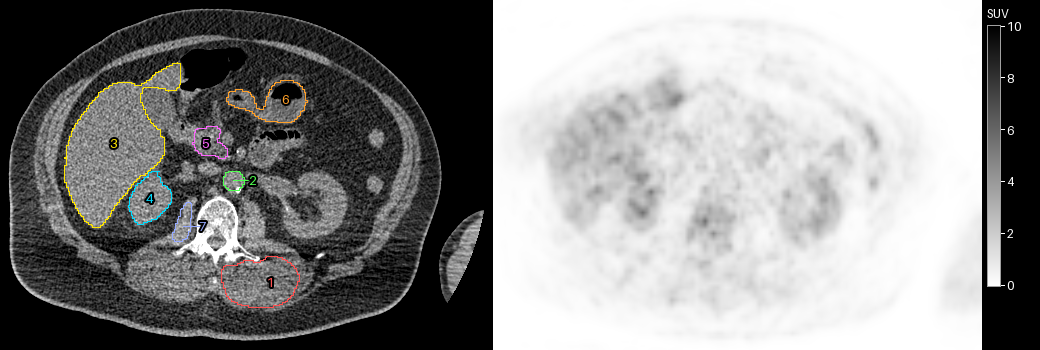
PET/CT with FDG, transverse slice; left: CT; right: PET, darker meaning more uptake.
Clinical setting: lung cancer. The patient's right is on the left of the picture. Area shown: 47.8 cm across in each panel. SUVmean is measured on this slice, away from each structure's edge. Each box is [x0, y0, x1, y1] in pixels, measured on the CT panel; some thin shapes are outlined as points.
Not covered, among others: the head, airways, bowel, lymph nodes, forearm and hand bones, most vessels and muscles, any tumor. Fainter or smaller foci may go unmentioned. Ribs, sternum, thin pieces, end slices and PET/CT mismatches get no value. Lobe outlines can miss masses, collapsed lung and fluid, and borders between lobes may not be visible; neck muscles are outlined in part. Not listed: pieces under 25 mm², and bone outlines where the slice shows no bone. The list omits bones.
Abdomen.
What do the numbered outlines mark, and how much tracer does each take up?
1: left deep back muscles, SUVmean 1.1
2: aorta, SUVmean 1.3, below the liver
3: liver, SUVmean 2.4
4: right kidney, SUVmean 3.2, above the liver
5: pancreas, SUVmean 1.4, below the liver
6: stomach, SUVmean 0.6, well below the liver
7: right psoas, SUVmean 0.7
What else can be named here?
Gallbladder: [141, 88, 174, 128]; SUVmean 2.1, similar to the liver
Left kidney: [283, 172, 347, 238]; SUVmean 2.6, similar to the liver
Inferior vena cava: [198, 160, 220, 175]; SUVmean 1.7, below the liver
Right deep back muscles: [132, 257, 210, 299]; SUVmean 0.9
Left psoas: [243, 203, 264, 245]; SUVmean 1.1
On PET there is increased uptake at [137, 203, 153, 216], [143, 174, 154, 182] and [155, 190, 160, 195], in or next to the right kidney (highest among them: peak SUV 5.5 in this picture).
Further areas of uptake in the abdomen or pelvis: [177, 95, 187, 104]; peak SUV 5.0 in this picture.